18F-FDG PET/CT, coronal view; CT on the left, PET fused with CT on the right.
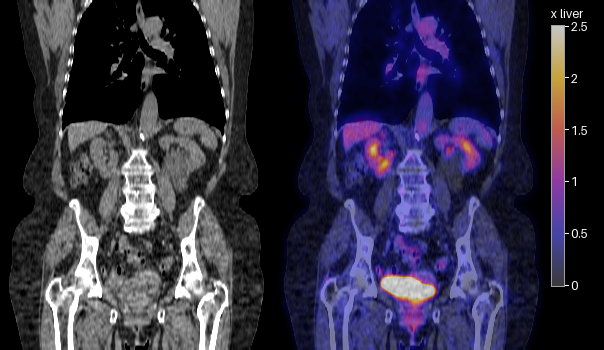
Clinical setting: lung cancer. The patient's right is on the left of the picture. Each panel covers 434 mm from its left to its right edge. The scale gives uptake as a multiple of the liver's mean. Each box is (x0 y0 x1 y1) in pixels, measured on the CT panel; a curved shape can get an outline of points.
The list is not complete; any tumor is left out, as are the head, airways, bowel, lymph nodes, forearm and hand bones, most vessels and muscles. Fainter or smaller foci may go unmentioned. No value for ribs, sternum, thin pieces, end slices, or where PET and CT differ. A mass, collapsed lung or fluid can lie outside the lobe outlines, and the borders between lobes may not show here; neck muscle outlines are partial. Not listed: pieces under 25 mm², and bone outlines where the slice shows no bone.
The plane lies in the middle of the trunk.
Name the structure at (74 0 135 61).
Upper lobe of the right lung, about 0.2 x liver.
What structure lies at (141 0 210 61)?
Upper lobe of the left lung, about 0.2 x liver.
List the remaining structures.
Right kidney: (89 137 118 177) and (105 134 110 136); about 1.5 x liver
Left kidney: (158 134 205 177); about 0.9 x liver
Right psoas muscle: (100 169 120 218); about 0.3 x liver
Left iliacus muscle: (178 212 191 236)
Left gluteus medius: (198 206 229 280); about 0.3 x liver
Spleen: (173 116 217 149); about 0.6 x liver
Right gluteus minimus: outline 76,237 80,241 80,258 78,259 76,268 73,274 69,274 68,277 59,277 59,275 64,275 70,268
Aorta: (139 91 158 136) and (146 19 162 30); about 0.7 x liver
Sacrum: (125 225 149 233)
Left gluteus minimus: outline 197,244 209,277 206,277 206,275 201,271 198,256 196,255
Left ischiopubic ramus: (157 309 164 321)
Bladder: (107 278 159 299); peak above the display maximum of 2.5 x liver
Vertebrae (parts of four levels): (125 150 149 168) and (123 172 153 190) and (124 191 154 205) and (121 206 158 224); about 0.5 x liver
Pulmonary artery: (154 41 173 55)
Left femur: (185 275 228 349); about 0.3 x liver
Right ribs: (85 0 91 5) and (77 16 80 21) and (73 28 76 33) and (70 44 73 52) and (68 59 72 65) and (65 75 68 80) and (63 87 65 99) and (59 109 61 115) and (59 128 61 136)
Lower lobe of the left lung: (153 56 224 133); about 0.2 x liver
Right gluteus medius: (45 206 74 280); about 0.3 x liver
Left iliac bone and acetabulum: outline 196,197 201,197 204,203 199,212 194,234 195,258 201,277 200,280 189,281 189,296 175,296 183,268 181,244 183,237 189,236 195,221 194,206; about 0.4 x liver
Right iliac bone and acetabulum: outline 71,200 77,200 85,233 89,237 96,237 97,246 94,265 99,286 101,287 101,296 92,296 90,293 92,284 88,277 81,277 80,274 75,274 81,261 82,241 74,209 70,208; about 0.4 x liver
Right femur: (46 275 92 349); about 0.3 x liver
Right ischiopubic ramus: (110 309 117 324)
Right iliopsoas muscle: (81 209 104 236)
Liver: (68 122 105 152); mean uptake on this slice 1.0 times the whole liver's mean
Left ribs: (193 3 197 8) and (201 16 204 21) and (207 31 209 36) and (209 47 213 55) and (215 66 219 77) and (221 87 224 96) and (226 109 228 118) and (223 134 225 143)
Left psoas muscle: (154 162 173 211); about 0.3 x liver
Lower lobe of the right lung: (62 53 143 127); about 0.2 x liver
Increased uptake in or close to the right kidney lies at (96 147 100 152) and (107 162 110 165); brightest of these: up to 2.4 x liver.